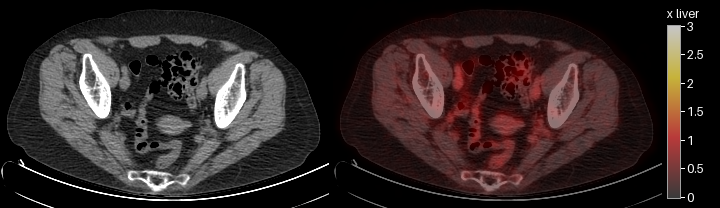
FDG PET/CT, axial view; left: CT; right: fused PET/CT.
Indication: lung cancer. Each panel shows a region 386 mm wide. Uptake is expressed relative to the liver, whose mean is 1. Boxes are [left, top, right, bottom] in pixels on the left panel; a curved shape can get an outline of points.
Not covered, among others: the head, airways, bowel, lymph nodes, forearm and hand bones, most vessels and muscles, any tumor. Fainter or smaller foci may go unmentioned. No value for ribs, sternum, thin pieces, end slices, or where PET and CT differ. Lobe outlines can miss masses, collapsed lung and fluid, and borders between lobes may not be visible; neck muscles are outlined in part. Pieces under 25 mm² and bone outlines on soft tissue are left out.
The slice passes through the pelvis.
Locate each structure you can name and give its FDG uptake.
On this slice:
- Left external iliac artery: [200, 77, 205, 85]
- Right external iliac artery: [121, 66, 126, 74]
- Left external iliac vein: [196, 85, 206, 99]
- Right external iliac vein: [120, 75, 129, 89]
- Left gluteus maximus: outline 272,127 275,127 273,135 255,149 217,173 202,180 195,179 195,174 201,167 229,146; mean uptake 0.2 times the liver's
- Right gluteus maximus: outline 46,112 87,133 121,164 126,179 117,178 74,148 48,124 45,119; mean uptake 0.3 times the liver's
- Left gluteus medius: [229, 67, 282, 139]; mean uptake 0.3 times the liver's
- Right gluteus medius: [41, 56, 75, 118] and [81, 119, 92, 130]; mean uptake 0.3 times the liver's
- Left gluteus minimus: [236, 66, 261, 120]; mean uptake 0.3 times the liver's
- Right gluteus minimus: outline 66,54 74,58 75,84 89,111 74,101 66,87 63,65; mean uptake 0.3 times the liver's
- Left iliopsoas: [206, 52, 249, 92]; mean uptake 0.3 times the liver's
- Right iliopsoas: outline 80,43 94,46 116,65 118,78 113,84 106,81 93,58 77,48; mean uptake 0.4 times the liver's
- Left ilium: [215, 64, 245, 127]; mean uptake 0.3 times the liver's
- Right ilium: [79, 54, 110, 117]; mean uptake 0.4 times the liver's
- Sacrum: [128, 171, 188, 189]; mean uptake 0.3 times the liver's